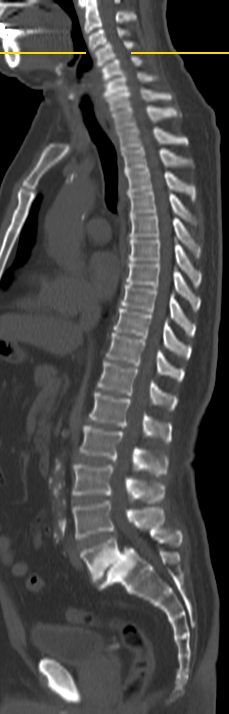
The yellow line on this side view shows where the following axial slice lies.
Level: C4.
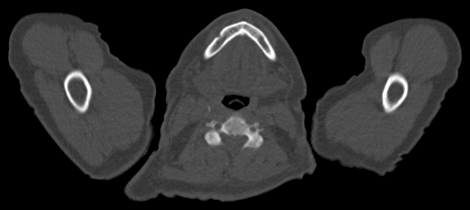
Transverse CT slice, bone window.
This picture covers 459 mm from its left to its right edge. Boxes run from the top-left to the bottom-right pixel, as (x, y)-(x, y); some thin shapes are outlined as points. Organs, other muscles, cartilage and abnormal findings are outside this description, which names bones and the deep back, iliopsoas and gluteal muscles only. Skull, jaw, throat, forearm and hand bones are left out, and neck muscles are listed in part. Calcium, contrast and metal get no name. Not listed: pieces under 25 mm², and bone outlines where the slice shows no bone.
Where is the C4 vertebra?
At (219, 116)-(262, 148) and (205, 132)-(219, 145) and (207, 121)-(216, 128).
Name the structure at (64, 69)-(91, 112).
Right humerus.
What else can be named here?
Left humerus: (382, 71)-(408, 113)
Part of C5: (210, 132)-(219, 138)